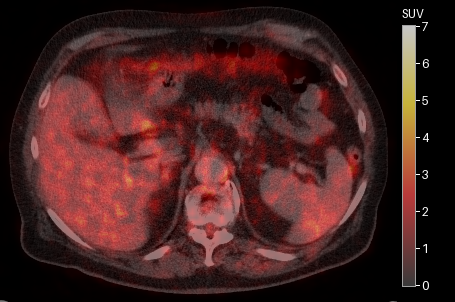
PET/CT with FDG, transverse slice; fused image.
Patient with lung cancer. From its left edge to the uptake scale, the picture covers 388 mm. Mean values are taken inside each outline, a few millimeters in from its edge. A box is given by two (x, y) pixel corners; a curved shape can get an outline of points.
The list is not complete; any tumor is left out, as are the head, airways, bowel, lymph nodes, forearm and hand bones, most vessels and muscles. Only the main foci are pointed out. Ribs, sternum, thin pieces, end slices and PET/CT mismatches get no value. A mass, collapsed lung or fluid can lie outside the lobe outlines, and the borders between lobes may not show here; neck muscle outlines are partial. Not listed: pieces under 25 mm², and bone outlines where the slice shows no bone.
The slice passes through the abdomen.
| Structure | Location | Uptake |
|---|---|---|
| right adrenal gland | (156, 165)-(172, 190) | - |
| gallbladder | (86, 136)-(95, 139) | - |
| liver | (39, 76)-(165, 250) and (108, 46)-(136, 56) and (162, 140)-(181, 153) | SUVmean 1.8 |
| pancreas | (196, 102)-(256, 135) | SUVmean 0.6 |
| spleen | (260, 148)-(352, 244) | SUVmean 1.6 |
| stomach | (143, 60)-(196, 107) | SUVmean 1.3 |
| aorta | (194, 156)-(227, 182) | SUVmean 1.5 |
| inferior vena cava | (159, 151)-(181, 164) | - |
| portal and splenic vein | (136, 140)-(162, 155) and (296, 163)-(312, 173) | SUVmean 1.7 |
| left deep back muscles | (214, 245)-(278, 275) | SUVmean 0.9 |
| right deep back muscles | (142, 245)-(202, 275) | SUVmean 0.7 |
| vertebrae (parts of two levels) | (233, 185)-(238, 211) and (186, 200)-(233, 225) and (191, 229)-(204, 233) and (216, 231)-(228, 235) and outline (191, 234) (204, 234) (209, 240) (229, 234) (232, 238) (220, 242) (212, 249) (210, 254) (212, 264) (208, 265) (205, 262) (205, 246) (196, 241) | - |
| right ribs | (39, 85)-(48, 107) and (31, 137)-(38, 158) and (48, 209)-(91, 248) and (145, 246)-(168, 258) | - |
| left ribs | (333, 65)-(345, 85) and (359, 111)-(364, 131) and (339, 183)-(365, 225) and (257, 249)-(292, 259) | - |